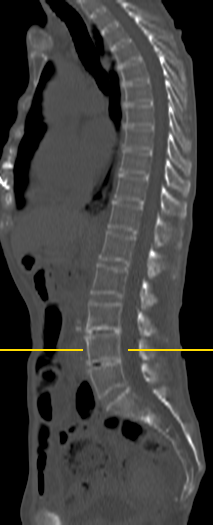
Sagittal CT along the spine; the yellow line, broken over the vertebra, marks the level of the next picture.
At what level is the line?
The line runs through the body of L4.
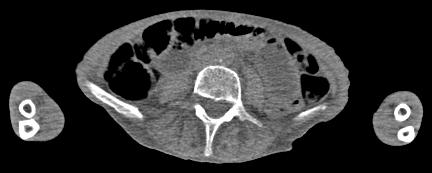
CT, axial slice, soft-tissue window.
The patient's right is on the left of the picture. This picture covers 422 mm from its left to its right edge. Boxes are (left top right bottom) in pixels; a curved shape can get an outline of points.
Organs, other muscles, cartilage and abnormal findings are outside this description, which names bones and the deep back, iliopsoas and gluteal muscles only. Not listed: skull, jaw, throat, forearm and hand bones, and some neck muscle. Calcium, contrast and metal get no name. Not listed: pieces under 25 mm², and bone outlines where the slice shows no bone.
L4: outline 207,67 228,68 236,73 240,103 245,112 259,122 241,120 237,115 223,121 214,131 208,155 204,153 206,125 197,115 197,105 207,116 219,119 235,104 195,92 198,73. Left iliac bone: (295 105 325 120). The right iliac bone is at outline 86,81 124,104 136,107 142,118 127,116 104,103 90,92. Left paraspinal muscles at (217 124 271 160). Right paraspinal muscles at (149 114 203 155). Left psoas muscle at (246 71 263 106). Right psoas muscle at (157 67 191 100).